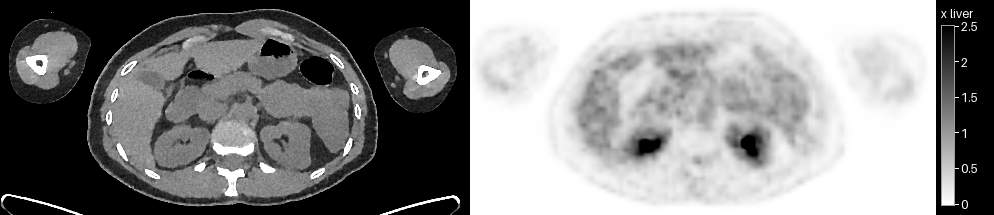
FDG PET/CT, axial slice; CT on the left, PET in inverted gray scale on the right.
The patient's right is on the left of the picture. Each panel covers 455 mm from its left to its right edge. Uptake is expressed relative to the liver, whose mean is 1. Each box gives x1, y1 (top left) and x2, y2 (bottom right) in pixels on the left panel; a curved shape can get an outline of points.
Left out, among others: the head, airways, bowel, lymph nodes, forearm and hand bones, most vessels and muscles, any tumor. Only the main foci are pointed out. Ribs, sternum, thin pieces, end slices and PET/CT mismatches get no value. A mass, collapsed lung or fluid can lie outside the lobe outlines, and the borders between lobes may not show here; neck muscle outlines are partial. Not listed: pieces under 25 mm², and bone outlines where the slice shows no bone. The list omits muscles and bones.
Abdomen.
Gallbladder x1=136 y1=67 x2=161 y2=87: about 0.5 x liver. Left kidney, x1=262 y1=120 x2=312 y2=169, about 1.1 x liver. The right kidney is at x1=153 y1=124 x2=207 y2=166, about 1.4 x liver. Liver, x1=113 y1=51 x2=189 y2=166 and x1=191 y1=38 x2=262 y2=72, mean uptake on this slice 0.9 times the whole liver's mean. Pancreas x1=199 y1=73 x2=258 y2=103: about 0.8 x liver. Stomach with its contents, x1=247 y1=38 x2=296 y2=78, about 0.4 x liver. Aorta x1=233 y1=104 x2=253 y2=119: about 0.7 x liver. IVC, x1=199 y1=102 x2=224 y2=121, about 0.8 x liver.
Increased uptake in or close to the left kidney lies at x1=270 y1=134 x2=290 y2=157; peak above the display maximum of 2.5 x liver. On PET there is increased uptake at x1=167 y1=138 x2=191 y2=154, in or next to the right kidney (peak above the display maximum of 2.5 x liver).